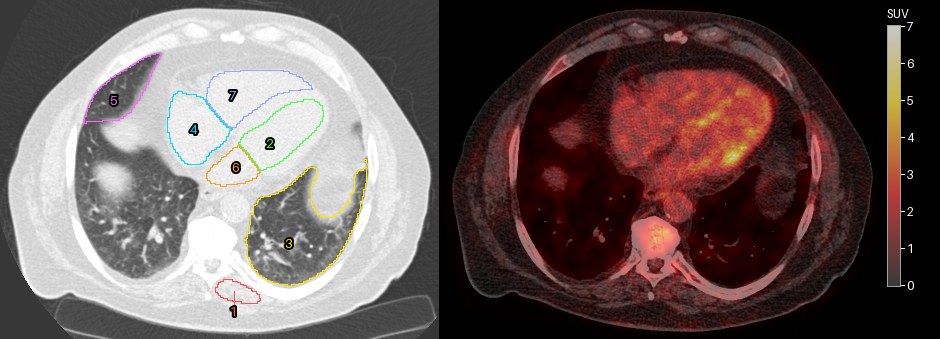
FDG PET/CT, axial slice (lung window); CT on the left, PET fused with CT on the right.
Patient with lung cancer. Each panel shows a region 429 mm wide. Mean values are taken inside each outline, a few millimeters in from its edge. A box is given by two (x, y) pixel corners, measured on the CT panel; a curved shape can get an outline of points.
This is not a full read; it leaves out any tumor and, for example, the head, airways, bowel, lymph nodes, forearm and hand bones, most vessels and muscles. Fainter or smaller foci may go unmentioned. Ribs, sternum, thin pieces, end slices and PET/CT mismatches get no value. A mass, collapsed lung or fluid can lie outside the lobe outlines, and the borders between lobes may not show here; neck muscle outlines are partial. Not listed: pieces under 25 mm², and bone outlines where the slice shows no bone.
Chest.
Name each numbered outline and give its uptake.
1: left deep back muscles, SUVmean 0.8
2: left ventricle, SUVmean 2.6
3: left lower lobe, SUVmean 0.6
4: right atrium, SUVmean 2.0
5: right middle lobe, SUVmean 0.4
6: left atrium, SUVmean 2.3
7: right ventricle, SUVmean 2.1
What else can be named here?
Liver: (124, 124)-(135, 136)
Right lower lobe: (75, 121)-(197, 278); SUVmean 0.6
Left upper lobe: (350, 122)-(360, 140)
Myocardium: outline (301, 90) (316, 90) (325, 97) (331, 111) (328, 127) (296, 166) (283, 175) (264, 176) (261, 171) (282, 162) (317, 130) (323, 121) (323, 105) (314, 98) (290, 101) (265, 121) (244, 132) (237, 143) (235, 128) (244, 117) (272, 97); SUVmean 3.1
Aorta: (220, 193)-(249, 223); SUVmean 1.9
Right deep back muscles: (158, 276)-(203, 298); SUVmean 0.8
Vertebrae (parts of two levels): (193, 221)-(234, 249) and (218, 258)-(229, 270) and (194, 261)-(204, 269) and (193, 268)-(226, 286)
Right ribs: (98, 56)-(125, 84) and (67, 128)-(75, 186) and outline (75, 222) (82, 228) (86, 240) (99, 259) (100, 266) (113, 281) (123, 286) (107, 278) (89, 260) (76, 237) (73, 224) and (167, 250)-(195, 279)
Left ribs: (337, 68)-(349, 89) and (369, 137)-(377, 183) and (354, 205)-(369, 241) and outline (234, 252) (261, 280) (283, 290) (311, 284) (337, 269) (322, 286) (302, 297) (280, 298) (245, 281) (230, 264)